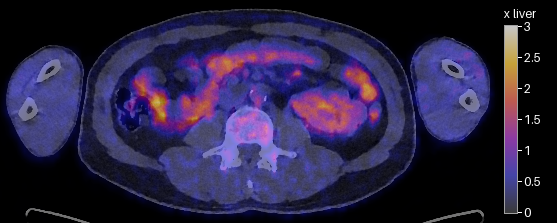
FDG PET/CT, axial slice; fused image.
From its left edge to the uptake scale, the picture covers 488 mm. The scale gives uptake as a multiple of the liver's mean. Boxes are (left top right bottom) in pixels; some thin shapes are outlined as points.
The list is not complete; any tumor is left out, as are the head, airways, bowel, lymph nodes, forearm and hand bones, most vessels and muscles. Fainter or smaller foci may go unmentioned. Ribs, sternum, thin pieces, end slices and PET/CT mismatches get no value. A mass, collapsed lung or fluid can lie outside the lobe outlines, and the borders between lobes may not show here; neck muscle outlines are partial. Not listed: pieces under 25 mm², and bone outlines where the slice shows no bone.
Abdominal level.
Aorta (250 87 266 103): mean uptake 0.9 times the liver's. The inferior vena cava is at (221 95 241 108). Left deep back muscles, (257 158 331 200), mean uptake 0.3 times the liver's. The right deep back muscles are at (171 159 243 201), mean uptake 0.3 times the liver's. Left psoas, (274 110 308 146), mean uptake 0.3 times the liver's. The right psoas is at (188 112 222 146), mean uptake 0.3 times the liver's. The vertebrae (parts of two levels) are at outline 244,107 263,112 271,121 274,145 291,150 297,156 279,156 275,171 268,160 258,156 262,147 257,142 236,143 238,156 223,169 217,154 204,156 224,142 227,120 and (261 161 268 166), mean uptake 0.9 times the liver's.
There is increased uptake outside the named organs at (363 83 372 95) and (191 116 197 120) (highest among them: peak uptake 2.3 times the liver's mean). Uptake is also increased at (151 97 164 119) (peak uptake 2.6 times the liver's mean).